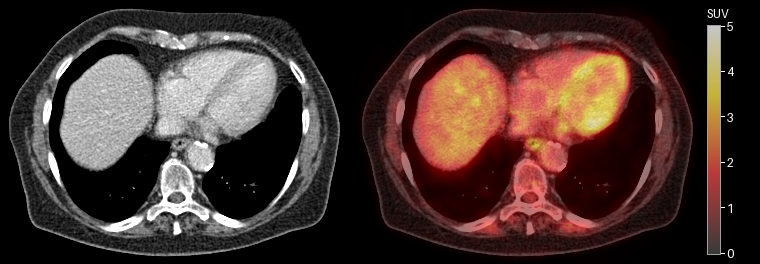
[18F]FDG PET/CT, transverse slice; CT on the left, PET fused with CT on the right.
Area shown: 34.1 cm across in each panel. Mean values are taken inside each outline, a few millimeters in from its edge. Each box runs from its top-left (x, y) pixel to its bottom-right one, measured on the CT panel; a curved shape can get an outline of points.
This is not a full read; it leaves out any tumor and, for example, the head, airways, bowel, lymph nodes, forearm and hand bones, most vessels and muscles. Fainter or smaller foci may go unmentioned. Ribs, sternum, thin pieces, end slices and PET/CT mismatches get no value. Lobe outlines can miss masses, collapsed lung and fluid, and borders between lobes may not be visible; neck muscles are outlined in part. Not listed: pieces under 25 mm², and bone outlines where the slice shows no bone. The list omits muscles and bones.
Lower chest and upper abdomen.
Liver, (61, 56) to (152, 167), SUVmean about 2.5. Left lower lobe (203, 88) to (302, 218): SUVmean about 0.5. Right lower lobe outline (59, 85) (68, 85) (68, 88) (58, 120) (58, 138) (66, 155) (81, 168) (89, 171) (109, 168) (123, 158) (138, 137) (168, 143) (168, 152) (158, 163) (154, 184) (142, 204) (126, 218) (106, 221) (90, 215) (76, 204) (62, 181) (58, 159) (50, 144) (50, 119): SUVmean about 0.6. Right middle lobe: outline (109, 40) (132, 46) (135, 53) (101, 56) (69, 84) (59, 84) (62, 74) (87, 49). Myocardium, outline (250, 54) (268, 57) (274, 65) (277, 71) (274, 98) (263, 118) (251, 130) (238, 136) (219, 135) (210, 125) (235, 125) (260, 104) (269, 87) (269, 66) (255, 61) (241, 68) (209, 106) (206, 121) (196, 103) (224, 69), SUVmean about 3.2. The right atrium is at (155, 76) to (194, 128), SUVmean about 2.0. Left ventricle (207, 62) to (269, 125): SUVmean about 2.8. The right ventricle is at (170, 48) to (249, 104), SUVmean about 1.9. The aorta is at (187, 143) to (214, 170), SUVmean about 1.7. Inferior vena cava: (158, 119) to (182, 135).